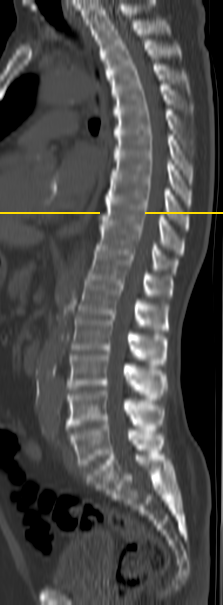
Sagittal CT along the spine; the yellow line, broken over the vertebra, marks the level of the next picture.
The line runs through the body of T10.
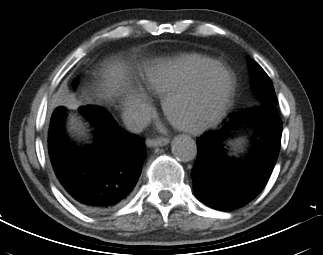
CT, axial slice, soft-tissue window.
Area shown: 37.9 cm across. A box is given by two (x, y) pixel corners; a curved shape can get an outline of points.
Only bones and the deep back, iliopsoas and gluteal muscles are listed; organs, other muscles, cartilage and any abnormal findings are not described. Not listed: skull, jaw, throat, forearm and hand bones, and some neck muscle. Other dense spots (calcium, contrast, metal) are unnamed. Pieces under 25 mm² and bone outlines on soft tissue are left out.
Anatomy:
Part of T9: (156, 204)-(173, 220)
T10: (147, 156)-(184, 204)
Left rib 6: (255, 55)-(273, 76)
Left rib 7: (278, 94)-(288, 115)
Left rib 8: (281, 129)-(287, 148)
Left rib 9: (256, 165)-(279, 202)
Left rib 10: outline (186, 187) (202, 205) (229, 216) (204, 216) (194, 212) (182, 195)
Right rib 6: outline (76, 54) (80, 57) (57, 83) (52, 83) (60, 69)
Right rib 7: (37, 99)-(45, 128)
Right rib 8: (36, 141)-(44, 166)
Right rib 9: outline (52, 187) (79, 213) (92, 221) (85, 221) (68, 210) (58, 200)
Right rib 10: outline (144, 186) (148, 191) (136, 210) (122, 213) (120, 211) (124, 206)
Sternum: (154, 24)-(176, 34)
Left paraspinal muscles: (170, 210)-(209, 230)
Right paraspinal muscles: (117, 209)-(160, 229)